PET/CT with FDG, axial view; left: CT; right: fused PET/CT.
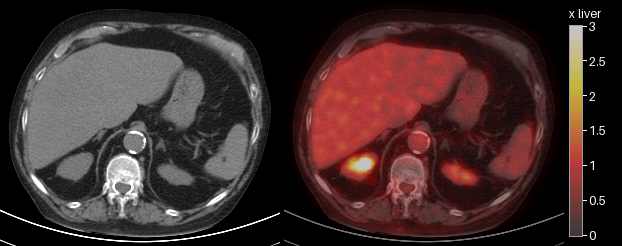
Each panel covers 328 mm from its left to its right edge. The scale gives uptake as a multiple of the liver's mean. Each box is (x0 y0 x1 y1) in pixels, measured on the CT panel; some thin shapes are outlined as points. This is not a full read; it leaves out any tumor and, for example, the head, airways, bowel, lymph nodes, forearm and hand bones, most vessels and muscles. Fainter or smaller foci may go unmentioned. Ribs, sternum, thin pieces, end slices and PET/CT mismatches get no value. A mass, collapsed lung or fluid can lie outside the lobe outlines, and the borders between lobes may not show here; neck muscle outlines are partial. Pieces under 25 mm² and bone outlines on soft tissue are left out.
The slice passes through the abdomen.
[{"structure": "left adrenal gland", "location": "(157 138 164 149)"}, {"structure": "right adrenal gland", "location": "(93 129 106 140)"}, {"structure": "left kidney", "location": "(158 165 192 185)", "uptake": "mean uptake 1.3 times the liver's"}, {"structure": "right kidney", "location": "(57 152 92 179)", "uptake": "above 3 times the liver's mean, the top of the scale"}, {"structure": "liver", "location": "(28 43 183 168)", "uptake": "mean uptake on this slice 1.0 times the whole liver's mean"}, {"structure": "spleen", "location": "(203 124 247 179)", "uptake": "mean uptake 0.6 times the liver's"}, {"structure": "stomach", "location": "(161 70 203 130)", "uptake": "mean uptake 0.6 times the liver's"}, {"structure": "aorta", "location": "(124 131 146 151)", "uptake": "mean uptake 0.9 times the liver's"}, {"structure": "inferior vena cava", "location": "(102 114 124 127)", "uptake": "mean uptake 0.7 times the liver's"}, {"structure": "left deep back muscles", "location": "(128 204 164 222)", "uptake": "mean uptake 0.3 times the liver's"}, {"structure": "right deep back muscles", "location": "(69 200 117 219)", "uptake": "mean uptake 0.4 times the liver's"}, {"structure": "vertebrae (parts of two levels)", "location": "(106 156 140 204) and (119 197 133 216)"}, {"structure": "right ribs", "location": "(36 69 43 80) and (23 110 26 129) and (31 174 46 193) and (104 184 107 191) and (68 202 80 207)"}, {"structure": "left ribs", "location": "(250 86 256 97) and (252 124 258 143) and (207 191 226 205) and (166 210 178 215)"}]
On PET there is increased uptake at (66 157 88 171), in or next to the right kidney (peak above 3 times the liver's mean, the top of the scale).